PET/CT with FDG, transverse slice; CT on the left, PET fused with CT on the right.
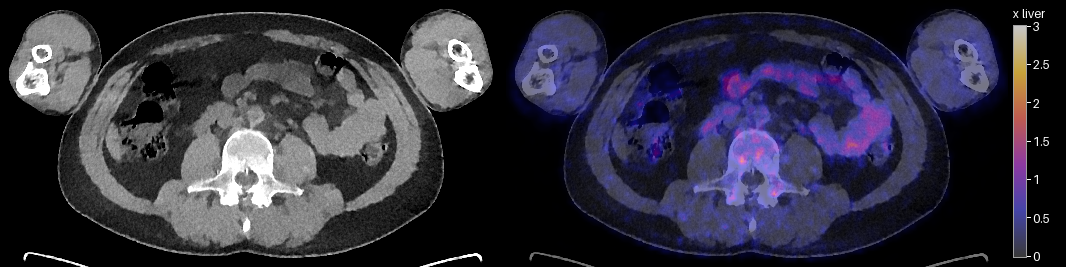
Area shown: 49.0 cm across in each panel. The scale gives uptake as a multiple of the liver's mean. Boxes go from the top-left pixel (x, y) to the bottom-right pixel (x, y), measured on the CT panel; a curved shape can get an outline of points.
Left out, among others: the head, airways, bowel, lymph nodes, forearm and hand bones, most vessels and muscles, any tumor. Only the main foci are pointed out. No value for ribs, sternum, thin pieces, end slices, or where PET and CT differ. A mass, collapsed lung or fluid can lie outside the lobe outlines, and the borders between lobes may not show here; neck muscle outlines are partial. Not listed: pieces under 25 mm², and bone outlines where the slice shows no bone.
The slice passes through the abdomen.
Structures:
Liver: (105, 127) to (120, 158)
Aorta: (247, 105) to (264, 124); mean uptake 0.6 times the liver's
Inferior vena cava: (219, 118) to (233, 124)
Left deep back muscles: (255, 196) to (321, 242); mean uptake 0.2 times the liver's
Right deep back muscles: (170, 194) to (240, 242); mean uptake 0.3 times the liver's
Left psoas: (276, 136) to (314, 182); mean uptake 0.2 times the liver's
Right psoas: (184, 134) to (218, 178); mean uptake 0.2 times the liver's
Vertebrae (parts of two levels): (196, 130) to (302, 204) and (228, 193) to (236, 203) and (253, 193) to (259, 204); mean uptake 0.7 times the liver's